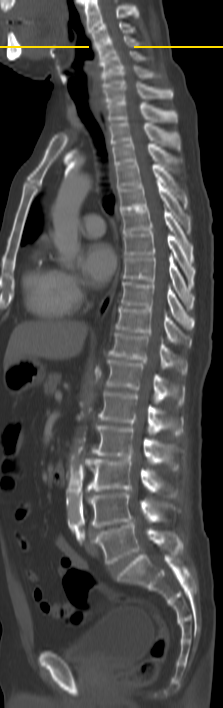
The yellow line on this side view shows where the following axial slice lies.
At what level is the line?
The line crosses the C4 vertebral body.
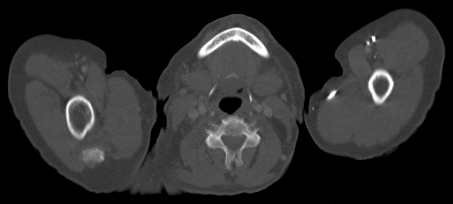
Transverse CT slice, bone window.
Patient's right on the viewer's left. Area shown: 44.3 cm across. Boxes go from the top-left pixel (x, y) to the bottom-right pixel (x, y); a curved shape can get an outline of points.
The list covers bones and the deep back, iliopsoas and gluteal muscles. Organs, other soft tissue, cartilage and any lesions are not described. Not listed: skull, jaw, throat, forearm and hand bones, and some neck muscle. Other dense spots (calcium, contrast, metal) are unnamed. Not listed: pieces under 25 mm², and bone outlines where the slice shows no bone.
C4 vertebra: (205, 118) to (259, 168). The left humerus is at (368, 67) to (393, 104). The right humerus is at (65, 93) to (94, 138). Right scapula at (83, 148) to (103, 161).